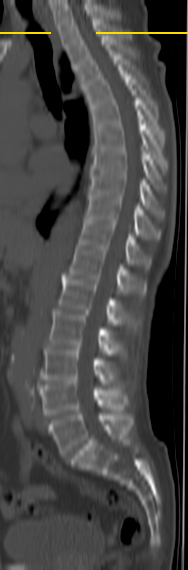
The yellow line on this side view shows where the following axial slice lies.
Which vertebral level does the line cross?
Level: T2.
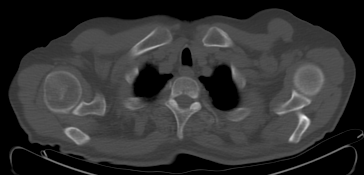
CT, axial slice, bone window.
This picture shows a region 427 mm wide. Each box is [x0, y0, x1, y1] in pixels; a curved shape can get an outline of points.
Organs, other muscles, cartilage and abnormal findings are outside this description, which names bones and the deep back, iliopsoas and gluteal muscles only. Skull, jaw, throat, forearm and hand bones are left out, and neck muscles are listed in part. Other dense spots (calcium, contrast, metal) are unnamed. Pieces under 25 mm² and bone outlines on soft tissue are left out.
Anatomy:
T2 vertebra: [163, 77, 200, 138]
Left 1st rib: [231, 66, 244, 88]
Left 2nd rib: [228, 108, 244, 120]
Right 1st rib: [126, 69, 137, 83]
Right 2nd rib: [127, 98, 142, 109]
Left clavicle: [202, 27, 233, 47]
Right clavicle: [128, 30, 170, 60]
Left humerus: [292, 62, 325, 99]
Right humerus: [43, 70, 81, 114]
Left scapula: [274, 90, 311, 141]
Right scapula: [71, 93, 106, 115] and [62, 126, 88, 144]
Left deep back muscles: [186, 116, 211, 137]
Right deep back muscles: [151, 109, 174, 134]